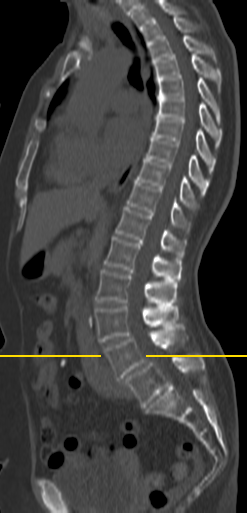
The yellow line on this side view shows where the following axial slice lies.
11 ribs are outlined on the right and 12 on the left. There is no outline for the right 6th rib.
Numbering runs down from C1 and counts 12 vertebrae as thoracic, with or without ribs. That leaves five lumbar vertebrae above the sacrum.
Level: L4.
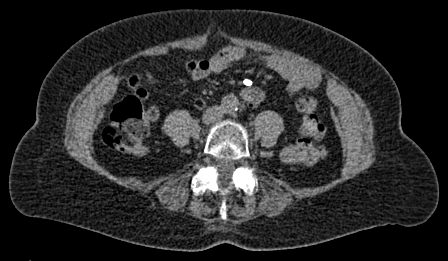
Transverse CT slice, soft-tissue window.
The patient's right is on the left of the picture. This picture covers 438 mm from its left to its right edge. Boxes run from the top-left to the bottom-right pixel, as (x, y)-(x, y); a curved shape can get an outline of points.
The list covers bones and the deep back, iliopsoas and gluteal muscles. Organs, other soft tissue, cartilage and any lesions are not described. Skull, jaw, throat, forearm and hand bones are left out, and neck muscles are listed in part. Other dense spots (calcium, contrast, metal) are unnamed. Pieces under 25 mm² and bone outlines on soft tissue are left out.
L4 vertebra at (205, 122)-(248, 158) and (200, 175)-(216, 191) and (239, 176)-(250, 192). Part of L5: (191, 169)-(214, 194) and (234, 170)-(256, 192) and (220, 203)-(225, 218). The left deep back muscles are at (231, 187)-(288, 221). The right deep back muscles are at (159, 181)-(218, 220). Left psoas: (254, 111)-(281, 147). Right psoas: (166, 111)-(199, 146).